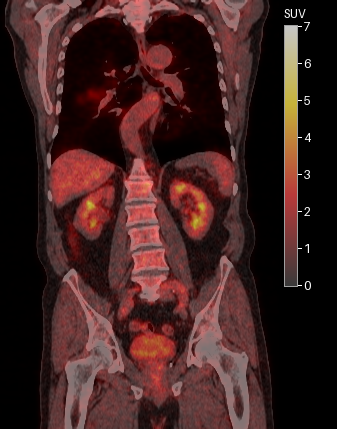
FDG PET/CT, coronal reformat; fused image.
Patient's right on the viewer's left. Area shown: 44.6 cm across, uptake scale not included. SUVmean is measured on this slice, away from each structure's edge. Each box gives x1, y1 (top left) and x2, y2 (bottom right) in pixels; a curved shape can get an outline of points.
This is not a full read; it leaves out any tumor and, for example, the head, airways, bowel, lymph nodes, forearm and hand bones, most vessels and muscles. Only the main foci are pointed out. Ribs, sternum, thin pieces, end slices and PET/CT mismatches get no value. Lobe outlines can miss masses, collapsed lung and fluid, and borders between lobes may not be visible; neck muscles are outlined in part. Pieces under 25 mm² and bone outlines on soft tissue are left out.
The plane lies in the middle of the trunk.
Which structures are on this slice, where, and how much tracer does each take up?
Outlined structures:
- Urinary bladder: x1=130 y1=335 x2=175 y2=361; peak SUV 3.7 in this picture
- Left kidney: x1=169 y1=182 x2=212 y2=239; SUVmean 2.7, above the liver
- Right kidney: x1=73 y1=187 x2=114 y2=239; SUVmean 2.1, similar to the liver
- Liver: x1=49 y1=150 x2=114 y2=207; SUVmean 2.2
- Left lower lobe: x1=153 y1=86 x2=230 y2=164; SUVmean 0.3, well below the liver
- Right lower lobe: x1=51 y1=86 x2=140 y2=168; SUVmean 0.4, well below the liver
- Left upper lobe: x1=147 y1=15 x2=219 y2=91; SUVmean 0.4, well below the liver
- Right upper lobe: x1=63 y1=19 x2=136 y2=93; SUVmean 0.4, well below the liver
- Spleen: x1=175 y1=152 x2=233 y2=196; SUVmean 1.3, below the liver
- Aorta: x1=120 y1=97 x2=152 y2=156 and x1=148 y1=47 x2=171 y2=68; SUVmean 1.6, below the liver
- Left iliac artery: outline 171,281 175,281 177,283 179,293 182,296 186,296 186,306 181,304 178,294 168,286
- Left iliac vein: x1=159 y1=281 x2=172 y2=301 and x1=178 y1=305 x2=187 y2=319; SUVmean 1.4, below the liver
- Right iliac vein: x1=117 y1=288 x2=136 y2=317; SUVmean 1.6, below the liver
- Pulmonary artery: x1=161 y1=73 x2=182 y2=93; SUVmean 1.4, below the liver
- Left gluteus medius: x1=226 y1=272 x2=251 y2=342; SUVmean 0.9
- Right gluteus medius: x1=51 y1=285 x2=73 y2=361; SUVmean 0.9
- Left gluteus minimus: x1=219 y1=292 x2=238 y2=346; SUVmean 0.9
- Right gluteus minimus: x1=68 y1=300 x2=86 y2=355; SUVmean 0.9
- Left psoas: x1=157 y1=200 x2=191 y2=295; SUVmean 0.8
- Left iliopsoas: x1=190 y1=272 x2=219 y2=314; SUVmean 0.7
- Right psoas: x1=109 y1=206 x2=128 y2=295; SUVmean 0.7
- Right iliopsoas: x1=81 y1=281 x2=109 y2=317; SUVmean 0.8
- Left ilium and acetabulum: outline 223,255 231,262 232,267 228,272 219,296 217,323 221,338 219,340 204,340 201,342 195,348 195,355 201,362 200,364 190,364 188,366 187,356 194,320 218,287 220,282 220,257; SUVmean 1.0
- Left inferior pubic (ischiopubic) ramus: x1=171 y1=380 x2=181 y2=394; SUVmean 0.7
- Right ilium and acetabulum: outline 71,268 76,274 83,299 101,317 105,318 111,326 111,332 114,335 123,365 122,372 121,370 115,370 114,372 109,370 114,358 104,349 91,349 86,344 89,332 84,309 70,285 66,280 63,280 63,275 67,274; SUVmean 1.0
- Right inferior pubic (ischiopubic) ramus: x1=131 y1=386 x2=142 y2=398
- Left clavicle: x1=190 y1=0 x2=195 y2=1
- Right clavicle: x1=62 y1=0 x2=79 y2=6; SUVmean 0.7
- Left femur: x1=195 y1=337 x2=248 y2=428; SUVmean 0.5
- Right femur: x1=64 y1=347 x2=112 y2=428; SUVmean 0.5
- Left humerus: x1=223 y1=0 x2=246 y2=8; SUVmean 0.6
- Right humerus: x1=26 y1=0 x2=36 y2=8
- Left scapula: outline 201,0 222,0 226,6 238,9 238,20 235,29 227,27 220,14 219,7 214,1 204,3 and x1=235 y1=73 x2=238 y2=87; SUVmean 0.9
- Right scapula: outline 60,2 65,2 68,10 50,28 45,49 45,89 52,107 50,113 48,113 45,110 38,81 38,49 41,40 41,28 39,22 35,20 35,15 40,7 45,4 59,4; SUVmean 0.9
- Vertebrae (parts of 9 levels): x1=118 y1=0 x2=146 y2=5 and x1=124 y1=2 x2=147 y2=21 and x1=131 y1=21 x2=144 y2=31 and x1=129 y1=159 x2=148 y2=179 and x1=125 y1=182 x2=155 y2=201 and x1=125 y1=204 x2=157 y2=226 and x1=128 y1=225 x2=160 y2=248 and x1=132 y1=249 x2=167 y2=273 and x1=131 y1=275 x2=165 y2=299; SUVmean 2.0
- Right ribs: x1=96 y1=6 x2=115 y2=16 and x1=118 y1=9 x2=124 y2=14 and x1=73 y1=24 x2=81 y2=31 and x1=62 y1=37 x2=67 y2=46 and x1=59 y1=52 x2=64 y2=61 and x1=57 y1=67 x2=62 y2=78 and x1=56 y1=84 x2=62 y2=95 and x1=56 y1=101 x2=60 y2=113 and x1=53 y1=126 x2=57 y2=138 and x1=47 y1=154 x2=50 y2=168 and x1=48 y1=191 x2=50 y2=199
- Left ribs: x1=147 y1=2 x2=177 y2=14 and x1=194 y1=15 x2=202 y2=21 and x1=208 y1=26 x2=213 y2=35 and x1=214 y1=43 x2=219 y2=51 and x1=217 y1=62 x2=222 y2=72 and x1=220 y1=81 x2=224 y2=91 and x1=222 y1=97 x2=227 y2=110 and x1=225 y1=122 x2=229 y2=132 and x1=230 y1=146 x2=234 y2=160 and x1=233 y1=184 x2=236 y2=194
Increased uptake in or close to the left kidney lies at x1=176 y1=185 x2=183 y2=190, x1=191 y1=217 x2=199 y2=228 and x1=198 y1=204 x2=204 y2=209; highest among them: peak SUV 5.1 in this picture. On PET there is increased uptake at x1=87 y1=200 x2=93 y2=209 and x1=92 y1=221 x2=93 y2=226, in or next to the right kidney (highest among them: peak SUV 5.2 in this picture).